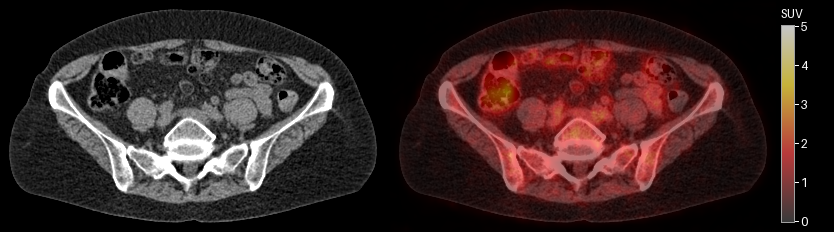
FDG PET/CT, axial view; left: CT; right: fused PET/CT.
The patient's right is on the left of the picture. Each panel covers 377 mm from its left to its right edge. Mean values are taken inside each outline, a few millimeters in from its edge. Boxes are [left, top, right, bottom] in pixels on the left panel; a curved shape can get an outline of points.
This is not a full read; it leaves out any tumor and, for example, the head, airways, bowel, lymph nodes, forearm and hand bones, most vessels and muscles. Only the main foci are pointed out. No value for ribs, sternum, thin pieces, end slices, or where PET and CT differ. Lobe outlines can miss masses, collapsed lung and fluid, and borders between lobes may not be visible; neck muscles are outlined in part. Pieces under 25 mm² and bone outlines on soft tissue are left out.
The slice passes through the pelvis.
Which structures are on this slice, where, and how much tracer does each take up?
Left iliac artery: [203, 104, 223, 121]. Right iliac artery: [158, 101, 172, 114]. Left iliac vein: [181, 108, 212, 126]. Right iliac vein at [156, 113, 171, 127]. Left deep back muscles [196, 179, 240, 201]: SUVmean 1.0. Right deep back muscles, [136, 179, 182, 201], SUVmean 1.0. Left gluteus medius, outline 315,113 325,115 319,131 307,138 279,166 270,169 269,159 276,141, SUVmean 0.7. Right gluteus medius, outline 58,112 88,128 100,141 108,156 109,169 102,168 85,147 59,126 56,121, SUVmean 0.8. Left psoas [224, 99, 255, 126]: SUVmean 1.1. The left iliacus is at [258, 118, 288, 137]. Right psoas, [127, 99, 155, 129], SUVmean 1.1. Right iliacus at [89, 118, 115, 137]. The left ilium is at outline 323,81 328,81 332,87 331,106 309,115 275,138 266,156 262,183 250,191 244,178 252,155 250,144 266,138 299,115, SUVmean 1.5. Right ilium outline 56,79 63,84 69,100 87,121 125,147 125,158 132,172 132,181 126,192 121,191 113,180 112,162 104,142 86,124 50,104 49,88: SUVmean 1.5. Sacrum, [127, 144, 248, 191], SUVmean 1.6. The vertebra is at [164, 119, 214, 146], SUVmean 1.9.